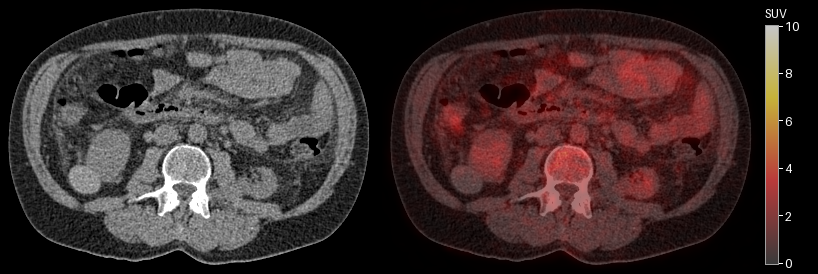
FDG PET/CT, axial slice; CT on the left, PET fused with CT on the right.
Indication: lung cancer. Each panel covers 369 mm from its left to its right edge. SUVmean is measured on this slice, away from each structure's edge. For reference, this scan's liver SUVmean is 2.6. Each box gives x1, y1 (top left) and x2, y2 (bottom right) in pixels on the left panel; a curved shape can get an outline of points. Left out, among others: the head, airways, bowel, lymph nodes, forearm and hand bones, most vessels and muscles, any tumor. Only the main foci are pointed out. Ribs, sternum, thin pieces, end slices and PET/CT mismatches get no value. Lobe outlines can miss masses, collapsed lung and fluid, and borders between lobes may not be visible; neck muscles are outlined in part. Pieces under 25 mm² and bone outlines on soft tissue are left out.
The slice passes through the abdomen.
Outlined structures:
- Left kidney: x1=240 y1=166 x2=277 y2=198; SUVmean 2.2, below the liver
- Right kidney: x1=87 y1=129 x2=129 y2=192; SUVmean 2.2, below the liver
- Aorta: x1=187 y1=123 x2=206 y2=141; SUVmean 2.2, below the liver
- Inferior vena cava: x1=153 y1=123 x2=177 y2=144; SUVmean 1.6, below the liver
- Left deep back muscles: x1=187 y1=208 x2=254 y2=249; SUVmean 1.0
- Right deep back muscles: x1=109 y1=205 x2=175 y2=244; SUVmean 1.0
- Left psoas: x1=212 y1=151 x2=240 y2=198; SUVmean 1.2
- Right psoas: x1=129 y1=149 x2=159 y2=192; SUVmean 1.2
- Vertebrae (parts of two levels): x1=135 y1=145 x2=209 y2=218 and x1=169 y1=197 x2=177 y2=209 and x1=190 y1=200 x2=199 y2=212; SUVmean 2.7